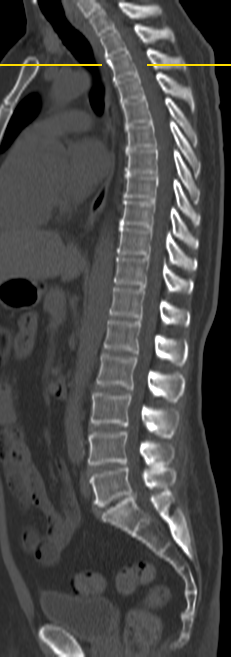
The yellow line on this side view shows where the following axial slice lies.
The line runs through the body of T3.
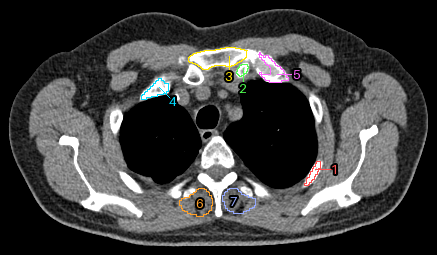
Transverse CT slice, soft-tissue window.
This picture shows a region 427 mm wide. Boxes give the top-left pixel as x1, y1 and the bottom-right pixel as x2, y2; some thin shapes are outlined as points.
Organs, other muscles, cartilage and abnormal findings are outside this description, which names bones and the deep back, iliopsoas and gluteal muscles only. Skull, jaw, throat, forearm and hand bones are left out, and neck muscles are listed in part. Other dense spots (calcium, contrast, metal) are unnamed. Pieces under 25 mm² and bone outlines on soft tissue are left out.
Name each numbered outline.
1: left 3rd rib
2: left clavicle
3: sternum
4: right 1st rib
5: left 1st rib
6: right deep back muscles
7: left deep back muscles
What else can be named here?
T3 vertebra: x1=202 y1=137 x2=232 y2=167 and outline 233,175 235,179 220,192 221,214 218,216 215,213 215,195 198,177 208,177 217,183 224,177
Part of T4: x1=241 y1=186 x2=251 y2=194 and x1=184 y1=189 x2=194 y2=196
Left 2nd rib: x1=310 y1=95 x2=321 y2=122
Left 4th rib: x1=247 y1=179 x2=269 y2=196
Right 2nd rib: x1=110 y1=111 x2=121 y2=133
Right 3rd rib: x1=121 y1=174 x2=141 y2=193
Right 4th rib: x1=172 y1=181 x2=185 y2=197
Right clavicle: x1=183 y1=65 x2=203 y2=84
Left scapula: outline 372,126 377,132 366,142 364,158 351,184 351,191 358,199 343,206 333,201 325,202 303,213 315,195 342,183 354,172 362,153 360,132
Right scapula: outline 62,136 77,140 76,162 93,190 130,202 140,212 138,216 118,205 105,205 95,210 83,204 89,191 74,165 73,149 59,143